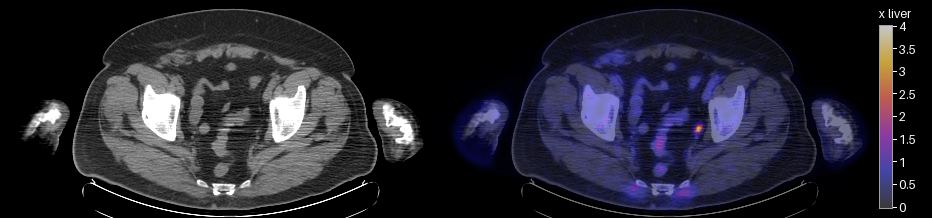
18F-FDG PET/CT, axial slice; CT on the left, PET fused with CT on the right.
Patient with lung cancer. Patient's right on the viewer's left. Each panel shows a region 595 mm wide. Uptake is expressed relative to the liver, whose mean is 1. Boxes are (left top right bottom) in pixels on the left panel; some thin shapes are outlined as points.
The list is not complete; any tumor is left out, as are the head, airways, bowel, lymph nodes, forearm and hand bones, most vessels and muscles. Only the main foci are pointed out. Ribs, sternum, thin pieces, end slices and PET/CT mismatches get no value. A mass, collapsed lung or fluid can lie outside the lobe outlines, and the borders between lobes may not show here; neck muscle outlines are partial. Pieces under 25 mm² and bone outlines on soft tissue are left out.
Pelvis.
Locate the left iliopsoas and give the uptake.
At (275 70 312 96); mean uptake 0.3 times the liver's.
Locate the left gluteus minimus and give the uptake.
At (297 88 323 138); mean uptake 0.3 times the liver's.
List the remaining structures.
Right external iliac or femoral artery: (170 76 178 84)
Right external iliac or femoral vein: (177 83 183 94)
Left external iliac or femoral artery: (268 79 277 88)
Right ilium and acetabulum: (142 85 179 140); mean uptake 0.8 times the liver's
Left gluteus maximus: (252 139 342 194); mean uptake 0.3 times the liver's
Right iliopsoas: (137 68 175 93); mean uptake 0.4 times the liver's
Sacrum: (213 184 234 194) and (197 180 206 186) and (240 181 249 187)
Right gluteus medius: (101 88 128 135); mean uptake 0.4 times the liver's
Left gluteus medius: (310 91 344 143); mean uptake 0.3 times the liver's
Left external iliac or femoral vein: (262 87 271 100)
Right gluteus minimus: (125 89 151 133); mean uptake 0.4 times the liver's
Left ilium and acetabulum: (270 86 305 141); mean uptake 0.7 times the liver's
Right gluteus maximus: (108 137 199 194); mean uptake 0.3 times the liver's
There is also increased uptake at (256 125 263 132) (peak over 4 x liver, where the scale ends), outside the named organs.